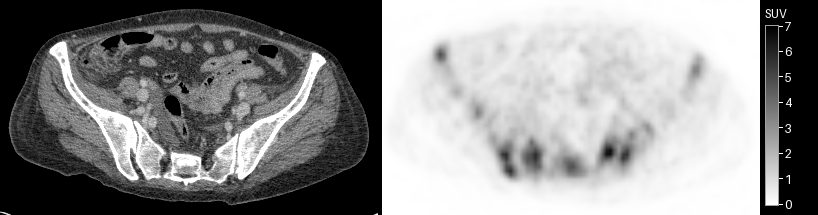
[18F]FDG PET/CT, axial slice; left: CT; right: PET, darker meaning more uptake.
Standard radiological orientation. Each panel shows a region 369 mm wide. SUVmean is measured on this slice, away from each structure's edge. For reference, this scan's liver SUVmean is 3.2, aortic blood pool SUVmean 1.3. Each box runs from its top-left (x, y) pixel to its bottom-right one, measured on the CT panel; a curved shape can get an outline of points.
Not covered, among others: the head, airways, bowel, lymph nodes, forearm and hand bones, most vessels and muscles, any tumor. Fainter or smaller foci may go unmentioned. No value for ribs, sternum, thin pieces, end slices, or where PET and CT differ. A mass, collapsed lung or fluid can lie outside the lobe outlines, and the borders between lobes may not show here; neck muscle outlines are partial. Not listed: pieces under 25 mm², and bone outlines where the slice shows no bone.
Pelvis.
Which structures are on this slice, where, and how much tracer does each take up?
Left iliac artery: (239, 91) to (243, 96). The right iliac artery is at (139, 79) to (146, 86). The left iliac vein is at (236, 102) to (249, 115). Right iliac vein at (136, 88) to (148, 101). Left deep back muscles at (198, 184) to (206, 187). Right deep back muscles: (155, 179) to (178, 189). Left gluteus maximus, outline (313, 136) (323, 137) (320, 152) (266, 180) (249, 183) (250, 177) (264, 165), SUVmean about 0.5. Right gluteus maximus, outline (61, 133) (94, 148) (117, 173) (109, 175) (62, 147) (58, 141), SUVmean about 0.5. Left gluteus medius, outline (329, 77) (337, 90) (337, 106) (331, 123) (307, 133) (267, 158) (270, 147) (320, 101), SUVmean about 0.7. Right gluteus medius outline (42, 77) (49, 80) (55, 92) (70, 107) (100, 130) (108, 150) (99, 149) (66, 127) (50, 123) (39, 104) (38, 88): SUVmean about 0.7. The left gluteus minimus is at outline (320, 71) (325, 73) (325, 81) (319, 96) (302, 116) (287, 126) (287, 120) (306, 103) (316, 74). Right gluteus minimus at outline (53, 60) (57, 64) (61, 81) (74, 100) (75, 106) (64, 98) (56, 87) (52, 67) (50, 66). Left iliopsoas, outline (304, 65) (308, 70) (294, 98) (271, 115) (256, 116) (255, 107) (244, 98) (244, 90) (257, 85) (267, 99) (272, 99) (295, 83), SUVmean about 0.9. Right iliopsoas, (73, 71) to (138, 110), SUVmean about 0.9. The left ilium is at outline (314, 53) (321, 55) (325, 62) (313, 78) (304, 105) (279, 127) (252, 171) (239, 178) (236, 170) (240, 133) (260, 119) (275, 115) (299, 94), SUVmean about 2.3. Right ilium outline (59, 41) (66, 44) (70, 75) (80, 91) (102, 109) (132, 121) (136, 133) (135, 152) (130, 153) (130, 164) (136, 175) (133, 180) (119, 171) (98, 122) (65, 86) (58, 59) (50, 54) (51, 47): SUVmean about 2.5. The sacrum is at (136, 124) to (236, 184), SUVmean about 3.5.